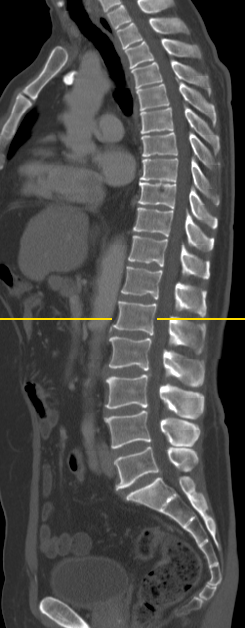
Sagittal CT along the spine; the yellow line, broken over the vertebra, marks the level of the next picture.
Level: L1.
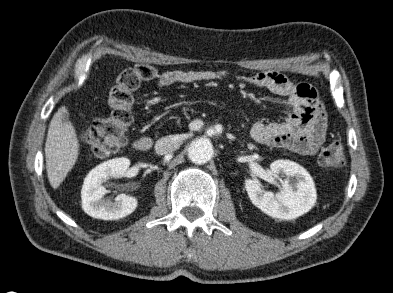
CT, axial slice, soft-tissue window.
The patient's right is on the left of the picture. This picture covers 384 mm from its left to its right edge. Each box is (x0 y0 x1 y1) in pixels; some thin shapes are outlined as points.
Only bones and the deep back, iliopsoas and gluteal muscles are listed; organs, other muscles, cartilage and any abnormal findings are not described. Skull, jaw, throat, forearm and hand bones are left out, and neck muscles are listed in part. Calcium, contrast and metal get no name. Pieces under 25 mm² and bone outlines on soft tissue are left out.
L1 at (147 170 230 235). Left rib 9 at (350 130 355 147). Left rib 10 at (348 176 355 196). Left rib 11: (299 225 321 238). The right rib 9 is at (42 97 52 118). Right rib 10 at (36 153 41 173). Right rib 11: (57 211 75 225). Left paraspinal muscles: (196 233 278 267). The right paraspinal muscles are at (100 228 184 262). The left psoas muscle is at (219 188 233 218). Right psoas muscle at (154 182 166 213).